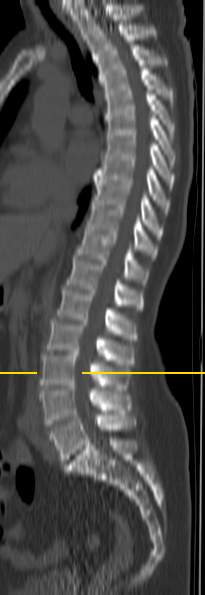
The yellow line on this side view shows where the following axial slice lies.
The line runs through the body of L3.
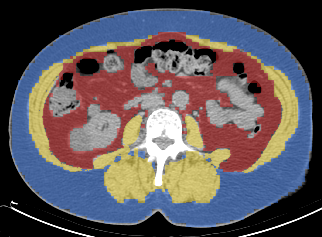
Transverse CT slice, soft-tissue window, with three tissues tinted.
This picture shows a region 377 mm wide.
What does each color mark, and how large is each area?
Blue: subcutaneous fat, 271 cm²
Red: visceral fat, 164 cm²
Yellow: skeletal muscle, 134 cm²